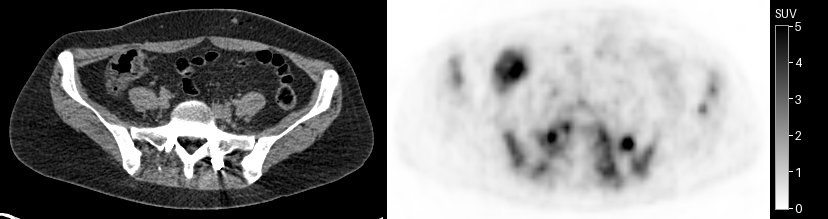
[18F]FDG PET/CT, axial view; CT on the left, PET in inverted gray scale on the right.
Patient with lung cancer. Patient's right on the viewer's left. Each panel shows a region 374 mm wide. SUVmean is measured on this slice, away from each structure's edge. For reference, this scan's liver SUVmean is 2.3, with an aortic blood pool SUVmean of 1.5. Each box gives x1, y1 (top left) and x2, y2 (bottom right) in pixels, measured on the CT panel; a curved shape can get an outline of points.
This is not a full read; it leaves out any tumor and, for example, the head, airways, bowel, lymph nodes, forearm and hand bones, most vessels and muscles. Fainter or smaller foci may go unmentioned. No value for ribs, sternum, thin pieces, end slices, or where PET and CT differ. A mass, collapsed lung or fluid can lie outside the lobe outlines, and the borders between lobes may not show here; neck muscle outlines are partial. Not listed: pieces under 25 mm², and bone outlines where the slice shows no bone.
Pelvis.
Right iliac artery at x1=160 y1=88 x2=168 y2=95. Left iliac vein: x1=213 y1=104 x2=232 y2=118. Right iliac vein at x1=159 y1=96 x2=168 y2=107. Left deep back muscles x1=194 y1=165 x2=239 y2=189: SUVmean 1.7. Right deep back muscles, x1=145 y1=159 x2=182 y2=186, SUVmean 1.6. The left gluteus medius is at outline 334,101 338,101 338,110 329,127 309,146 266,169 266,156 271,148, SUVmean 0.7. Right gluteus medius outline 54,90 61,91 96,119 118,145 119,158 112,157 95,140 60,117 52,103: SUVmean 0.6. Left iliacus: outline 314,88 318,92 315,103 309,109 282,129 262,133 262,128 275,124 285,114 309,101. The left psoas is at x1=234 y1=93 x2=262 y2=117, SUVmean 0.8. Right psoas x1=129 y1=87 x2=158 y2=109: SUVmean 0.8. Right iliacus: x1=91 y1=101 x2=124 y2=123. The left ilium is at outline 326,68 332,68 338,76 329,106 277,138 265,153 261,175 248,183 243,175 243,158 253,152 260,138 281,133 313,107, SUVmean 2.4. Right ilium, outline 65,50 71,51 73,56 73,77 79,93 106,121 124,127 133,146 141,153 138,169 132,175 123,167 122,153 111,131 63,87 59,56, SUVmean 2.6. Sacrum, outline 174,116 212,121 225,133 253,136 252,149 234,147 221,156 219,164 213,163 212,155 205,155 193,164 192,175 186,177 185,165 175,144 168,150 165,147 159,149 145,138 131,135 131,127 162,127, SUVmean 3.0 away from the focus. Vertebra at x1=182 y1=101 x2=201 y2=104.
A focus of increased uptake lies in the sacrum, at x1=160 y1=132 x2=169 y2=143; peak above SUV 5, the top of the scale.
There is increased uptake outside the named organs at x1=115 y1=59 x2=136 y2=80 (peak above SUV 5, the top of the scale).